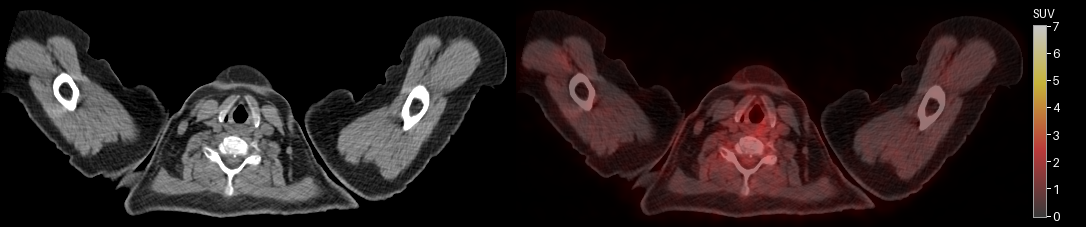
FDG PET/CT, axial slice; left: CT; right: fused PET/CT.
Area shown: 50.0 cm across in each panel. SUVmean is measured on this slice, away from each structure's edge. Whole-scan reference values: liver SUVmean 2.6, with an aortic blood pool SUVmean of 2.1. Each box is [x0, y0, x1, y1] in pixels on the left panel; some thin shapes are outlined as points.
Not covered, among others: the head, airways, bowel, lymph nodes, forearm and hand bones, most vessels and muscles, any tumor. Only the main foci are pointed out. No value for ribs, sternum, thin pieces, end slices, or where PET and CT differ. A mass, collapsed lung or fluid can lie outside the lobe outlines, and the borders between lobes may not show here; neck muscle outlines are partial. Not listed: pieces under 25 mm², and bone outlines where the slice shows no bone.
Lower neck.
The left deep back muscles (part) are at [237, 169, 263, 191], SUVmean about 1.0. Right deep back muscles (part), [194, 163, 222, 187], SUVmean about 1.1. Left humerus, [402, 85, 428, 130], SUVmean about 0.7. Right humerus, [53, 73, 78, 110], SUVmean about 0.6. The cervical vertebrae (parts of two levels) are at [223, 137, 247, 153] and outline 204,148 210,148 216,152 222,164 228,169 239,168 244,160 252,155 259,155 260,159 256,164 246,162 231,177 231,193 229,193 229,175 221,168 219,162 206,156.